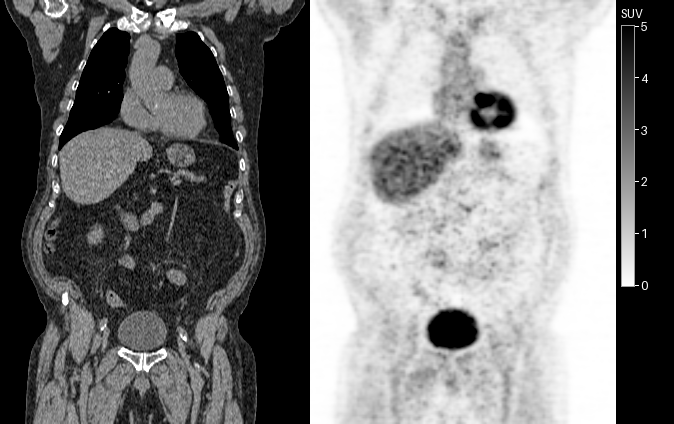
[18F]FDG PET/CT, coronal slice; left: CT; right: PET, darker meaning more uptake.
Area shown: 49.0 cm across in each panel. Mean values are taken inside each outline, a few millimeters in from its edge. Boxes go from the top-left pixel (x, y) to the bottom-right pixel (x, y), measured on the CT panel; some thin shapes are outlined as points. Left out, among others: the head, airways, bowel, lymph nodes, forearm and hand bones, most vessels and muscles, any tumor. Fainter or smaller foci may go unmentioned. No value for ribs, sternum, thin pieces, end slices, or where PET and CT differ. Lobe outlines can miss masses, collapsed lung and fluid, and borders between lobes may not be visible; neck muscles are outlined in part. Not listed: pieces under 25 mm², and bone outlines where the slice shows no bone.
The plane lies in the middle of the trunk.
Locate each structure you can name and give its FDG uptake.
[{"structure": "bladder", "location": "(118, 313) to (165, 350)", "uptake": "peak above the display maximum of SUV 5"}, {"structure": "right kidney", "location": "(87, 227) to (101, 243)"}, {"structure": "liver", "location": "(59, 128) to (152, 203)", "uptake": "mean SUV 2.9"}, {"structure": "lower lobe of the left lung", "location": "(214, 114) to (237, 147)"}, {"structure": "lower lobe of the right lung", "location": "outline (111, 107) (117, 109) (111, 121) (103, 123) (99, 127) (81, 130) (59, 147) (60, 137) (68, 120) (74, 120) (83, 114) (96, 113)", "uptake": "mean SUV 0.4, well below the liver"}, {"structure": "middle lobe of the right lung", "location": "(68, 69) to (124, 119)", "uptake": "mean SUV 0.4, well below the liver"}, {"structure": "upper lobe of the left lung", "location": "(175, 34) to (229, 121)", "uptake": "mean SUV 0.4, well below the liver"}, {"structure": "upper lobe of the right lung", "location": "(83, 28) to (128, 74)", "uptake": "mean SUV 0.4, well below the liver"}, {"structure": "pancreas", "location": "(173, 169) to (205, 181) and (133, 193) to (136, 198)", "uptake": "mean SUV 1.4, below the liver"}, {"structure": "stomach with its contents", "location": "(166, 143) to (194, 166)", "uptake": "mean SUV 2.0, below the liver"}, {"structure": "heart muscle", "location": "outline (175, 90) (185, 90) (194, 94) (202, 101) (205, 107) (207, 125) (193, 138) (186, 138) (185, 140) (171, 138) (163, 134) (159, 128) (157, 114) (168, 128) (177, 133) (190, 133) (198, 127) (201, 121) (200, 111) (193, 100) (190, 98) (171, 100) (168, 97) (168, 94)", "uptake": "mean SUV 3.4, above the liver"}, {"structure": "right atrium", "location": "(119, 88) to (155, 130)", "uptake": "mean SUV 1.6, below the liver"}, {"structure": "left ventricle", "location": "(156, 98) to (200, 132)", "uptake": "mean SUV 4.6, above the liver"}, {"structure": "aorta", "location": "(129, 39) to (162, 108)", "uptake": "mean SUV 1.9, below the liver"}, {"structure": "left external iliac or femoral artery", "location": "(179, 328) to (188, 340)"}, {"structure": "right iliac or femoral artery", "location": "(100, 317) to (106, 331)"}, {"structure": "left external iliac or femoral vein", "location": "(177, 338) to (186, 357)"}, {"structure": "right external iliac or femoral vein", "location": "(101, 326) to (109, 352)"}, {"structure": "portal or splenic vein", "location": "(172, 178) to (179, 185)"}, {"structure": "pulmonary artery", "location": "(153, 66) to (172, 87)", "uptake": "mean SUV 1.9, below the liver"}, {"structure": "left iliopsoas muscle", "location": "(196, 311) to (216, 357)", "uptake": "mean SUV 1.2"}, {"structure": "right iliopsoas muscle", "location": "(69, 306) to (96, 361)", "uptake": "mean SUV 1.2"}, {"structure": "left pubis", "location": "(142, 349) to (165, 370)", "uptake": "mean SUV 1.8"}, {"structure": "right pubis", "location": "(118, 347) to (141, 370)", "uptake": "mean SUV 1.9"}, {"structure": "right iliac bone", "location": "(63, 293) to (67, 305)"}, {"structure": "left clavicle", "location": "(157, 9) to (174, 27)", "uptake": "mean SUV 1.7"}, {"structure": "right clavicle", "location": "(131, 8) to (147, 23)", "uptake": "mean SUV 1.0"}, {"structure": "right humerus", "location": "(44, 0) to (66, 16)", "uptake": "mean SUV 0.8"}, {"structure": "sternum", "location": "(142, 19) to (149, 27) and (134, 24) to (138, 31) and (156, 21) to (160, 27)"}, {"structure": "right ribs", "location": "(117, 19) to (124, 27) and (103, 24) to (109, 31) and (91, 39) to (96, 48) and (79, 60) to (85, 68) and (72, 81) to (78, 89) and (67, 101) to (72, 110) and (56, 126) to (62, 136) and (53, 154) to (56, 166) and (53, 180) to (56, 185)"}, {"structure": "left ribs", "location": "(180, 23) to (186, 27) and (198, 32) to (203, 40) and (210, 47) to (215, 55) and (219, 66) to (224, 74) and (226, 86) to (231, 95) and (230, 109) to (235, 117) and (236, 131) to (241, 142) and (239, 159) to (243, 170) and (236, 189) to (242, 202)"}]